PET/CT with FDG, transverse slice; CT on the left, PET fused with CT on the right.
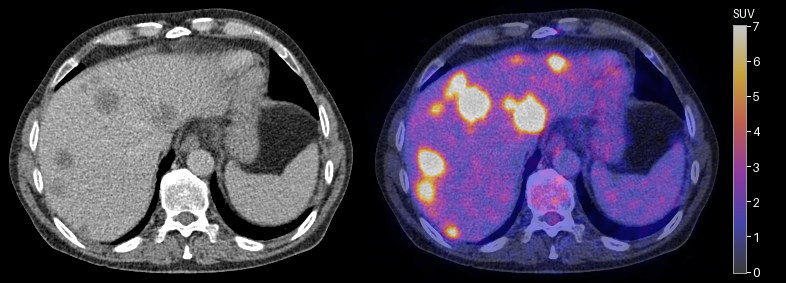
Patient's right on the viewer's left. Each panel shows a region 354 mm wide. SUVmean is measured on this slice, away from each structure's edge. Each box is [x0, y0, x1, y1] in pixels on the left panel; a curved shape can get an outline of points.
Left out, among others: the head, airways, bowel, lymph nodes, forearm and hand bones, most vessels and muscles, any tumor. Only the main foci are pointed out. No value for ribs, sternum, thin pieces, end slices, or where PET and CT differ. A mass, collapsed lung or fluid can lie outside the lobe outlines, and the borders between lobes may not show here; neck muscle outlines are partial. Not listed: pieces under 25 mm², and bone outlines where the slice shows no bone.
Lower chest and upper abdomen.
[{"structure": "liver", "location": "[39, 56, 216, 239]", "uptake": "SUVmean 2.0"}, {"structure": "left lower lobe", "location": "outline 214,176 222,202 243,222 260,228 275,228 293,222 308,209 310,212 296,227 282,235 267,239 242,235 223,219 212,198 211,180 and [311, 109, 318, 116]"}, {"structure": "right lower lobe", "location": "outline 157,182 159,182 158,196 144,227 130,238 116,242 145,218 152,197 156,195 and [157, 152, 173, 176]"}, {"structure": "right middle lobe", "location": "[60, 65, 82, 84]"}, {"structure": "left upper lobe", "location": "[271, 52, 315, 110]", "uptake": "SUVmean 0.5, well below the liver"}, {"structure": "spleen", "location": "[225, 145, 318, 224]", "uptake": "SUVmean 1.9, similar to the liver"}, {"structure": "stomach", "location": "[225, 103, 258, 162]", "uptake": "SUVmean 2.1, similar to the liver"}, {"structure": "myocardium", "location": "[236, 68, 261, 93]"}, {"structure": "right ventricle", "location": "[212, 51, 250, 75]", "uptake": "SUVmean 2.0, similar to the liver"}, {"structure": "aorta", "location": "[186, 149, 213, 175]", "uptake": "SUVmean 1.6, below the liver"}, {"structure": "inferior vena cava", "location": "[148, 131, 171, 151]"}, {"structure": "left deep back muscles", "location": "[192, 236, 241, 261]", "uptake": "SUVmean 0.8"}, {"structure": "right deep back muscles", "location": "[136, 236, 181, 259]", "uptake": "SUVmean 0.8"}, {"structure": "vertebrae (parts of two levels)", "location": "[155, 170, 217, 241] and [183, 247, 191, 258]", "uptake": "SUVmean 2.5"}, {"structure": "right ribs", "location": "[52, 61, 76, 84] and [29, 123, 38, 150] and [34, 169, 42, 191] and [55, 219, 84, 247] and [116, 237, 141, 251]"}, {"structure": "left ribs", "location": "[279, 48, 299, 73] and [319, 108, 328, 136] and [325, 162, 332, 182] and [291, 213, 315, 239] and [235, 237, 261, 250]"}]
There is also increased uptake at [78, 71, 125, 131], [136, 92, 180, 133], [49, 148, 79, 204], [63, 102, 77, 115], [78, 224, 92, 237] and [145, 56, 155, 62] (highest among them: peak above SUV 7, the top of the scale).